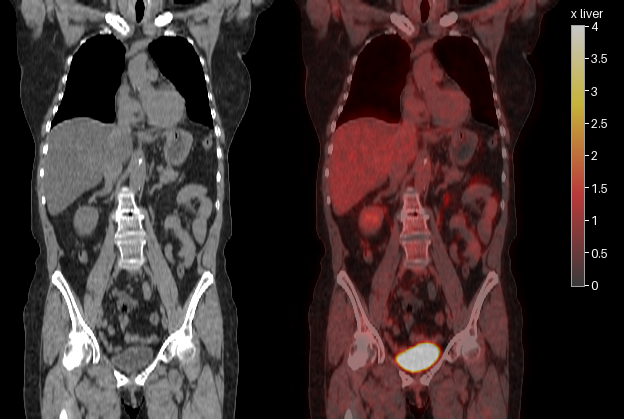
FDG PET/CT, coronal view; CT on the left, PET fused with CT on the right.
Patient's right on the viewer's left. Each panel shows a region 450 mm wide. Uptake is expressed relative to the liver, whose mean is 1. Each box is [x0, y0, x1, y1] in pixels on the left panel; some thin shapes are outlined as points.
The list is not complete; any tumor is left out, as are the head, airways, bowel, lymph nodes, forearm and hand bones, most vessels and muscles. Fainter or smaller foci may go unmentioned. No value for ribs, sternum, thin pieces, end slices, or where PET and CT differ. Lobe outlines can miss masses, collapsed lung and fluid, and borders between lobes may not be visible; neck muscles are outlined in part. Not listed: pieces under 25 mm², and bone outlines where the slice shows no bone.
The plane lies in the middle of the trunk.
| Structure | Location | Uptake |
|---|---|---|
| left adrenal gland | [150, 166, 154, 177] | - |
| urinary bladder | [112, 344, 152, 371] | peak above 4 times the liver's mean, the top of the scale |
| right kidney | [73, 206, 97, 237] | mean uptake 1.3 times the liver's |
| liver | [44, 119, 131, 215] | here 1.0 times the whole liver's mean |
| left lower lobe | [205, 122, 213, 127] | - |
| right lower lobe | [54, 94, 113, 121] | mean uptake 0.3 times the liver's |
| right middle lobe | [65, 78, 119, 112] | mean uptake 0.3 times the liver's |
| left upper lobe | [150, 38, 211, 121] | mean uptake 0.2 times the liver's |
| right upper lobe | [67, 34, 123, 80] | mean uptake 0.2 times the liver's |
| pancreas | [160, 166, 177, 183] | mean uptake 0.6 times the liver's |
| stomach | [145, 128, 193, 165] | mean uptake 0.4 times the liver's |
| left thyroid lobe | [140, 3, 150, 24] | - |
| right thyroid lobe | [128, 3, 135, 24] | - |
| myocardium | outline 163,84 181,94 185,103 183,118 174,127 155,127 154,124 149,124 146,118 146,116 149,116 153,122 173,122 177,118 180,108 177,97 173,93 156,93 156,88 162,88 | - |
| right atrium | [116, 84, 139, 121] | mean uptake 0.8 times the liver's |
| left ventricle | [145, 91, 179, 121] | mean uptake 0.7 times the liver's |
| aorta | [128, 53, 150, 93] and [130, 153, 144, 190] | mean uptake 0.8 times the liver's |
| left iliac artery | [144, 266, 150, 274] and [161, 306, 164, 315] | - |
| right iliac artery | [112, 269, 118, 277] | - |
| right external iliac artery | [98, 310, 102, 315] | - |
| left iliac vein | [128, 266, 141, 274] | - |
| left external iliac vein | [161, 316, 166, 327] | - |
| right external iliac vein | [96, 316, 100, 327] | - |
| right common iliac vein | [115, 263, 119, 268] | - |
| inferior vena cava | [104, 156, 121, 187] and [117, 116, 130, 130] | - |
| portal and splenic vein | [158, 166, 163, 171] | - |
| pulmonary artery | [147, 69, 157, 80] | mean uptake 0.8 times the liver's |
| left gluteus medius | [202, 288, 220, 340] | mean uptake 0.5 times the liver's |
| right gluteus medius | [42, 288, 59, 352] | mean uptake 0.6 times the liver's |
| left gluteus minimus | [194, 300, 209, 343] | mean uptake 0.3 times the liver's |
| right gluteus minimus | [58, 297, 69, 340] | mean uptake 0.6 times the liver's |
| left iliopsoas | outline 145,216 149,219 157,246 174,281 180,306 184,305 196,285 188,309 182,319 182,324 177,330 169,330 164,306 153,277 147,249 148,235 145,227 and [184, 353, 201, 380] | mean uptake 0.5 times the liver's |
| right iliopsoas | outline 109,222 111,222 113,228 111,268 94,324 92,327 87,327 84,319 81,318 81,313 71,291 81,303 84,302 87,281 100,255 and [68, 372, 77, 387] | mean uptake 0.5 times the liver's |
| left hip bone | outline 204,272 210,272 213,280 211,284 204,288 197,300 193,318 190,322 191,337 188,340 181,341 168,362 158,359 149,374 144,378 144,384 136,384 135,378 137,375 140,375 141,372 144,372 148,366 155,362 165,341 182,327 | mean uptake 0.5 times the liver's |
| right ilium and acetabulum | outline 54,272 60,272 66,281 80,318 95,338 100,356 98,362 93,362 93,353 89,346 85,346 84,343 74,343 72,338 69,337 70,331 73,330 73,322 70,318 64,294 53,284 52,275 | mean uptake 0.7 times the liver's |
| right pubic bone | [114, 369, 127, 387] | - |
| left clavicle | [156, 13, 171, 27] | - |
| right clavicle | [106, 13, 127, 33] | - |
| left femur | [177, 341, 194, 359] | mean uptake 0.4 times the liver's |
| right femur | [63, 341, 91, 371] and [59, 406, 66, 418] | mean uptake 0.4 times the liver's |
| vertebrae (parts of four levels) | [123, 188, 127, 190] and [117, 197, 138, 215] and [115, 216, 144, 237] and [117, 241, 144, 262] | mean uptake 0.9 times the liver's |
| right ribs | [101, 28, 110, 33] and [81, 41, 84, 43] and [68, 56, 71, 65] and [63, 75, 66, 83] and [59, 94, 62, 99] and [54, 106, 56, 115] and [46, 122, 50, 130] and [43, 144, 47, 152] and [40, 169, 42, 177] and [43, 197, 44, 202] | - |
| left ribs | [165, 31, 174, 37] and [189, 38, 192, 43] and [200, 56, 203, 65] and [205, 75, 208, 80] and [208, 94, 211, 99] and [211, 109, 214, 118] and [215, 125, 219, 137] and [217, 147, 221, 158] and [217, 172, 219, 180] and [216, 200, 218, 208] | - |